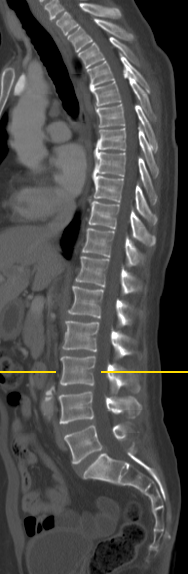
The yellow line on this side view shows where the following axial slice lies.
The slice is at L3.
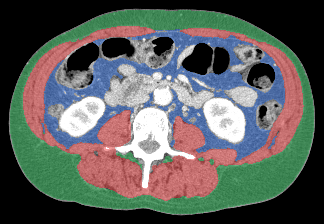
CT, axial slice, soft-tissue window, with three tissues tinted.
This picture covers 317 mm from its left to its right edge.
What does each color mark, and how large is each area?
Green: subcutaneous fat, 139 cm²
Blue: visceral fat, 78 cm²
Red: skeletal muscle, 124 cm²